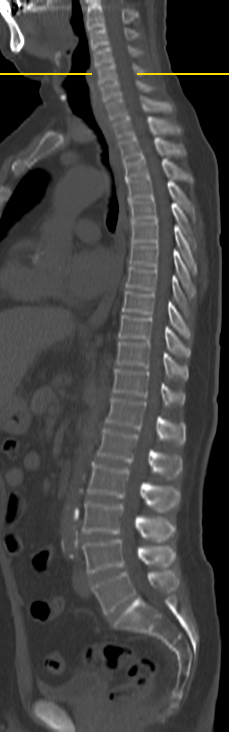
The yellow line on this side view shows where the following axial slice lies.
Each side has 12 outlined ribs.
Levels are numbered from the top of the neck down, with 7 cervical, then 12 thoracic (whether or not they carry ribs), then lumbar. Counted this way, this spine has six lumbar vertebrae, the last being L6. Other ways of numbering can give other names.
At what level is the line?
The line crosses the C5 vertebral body.
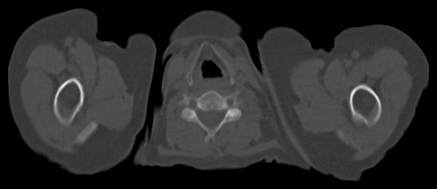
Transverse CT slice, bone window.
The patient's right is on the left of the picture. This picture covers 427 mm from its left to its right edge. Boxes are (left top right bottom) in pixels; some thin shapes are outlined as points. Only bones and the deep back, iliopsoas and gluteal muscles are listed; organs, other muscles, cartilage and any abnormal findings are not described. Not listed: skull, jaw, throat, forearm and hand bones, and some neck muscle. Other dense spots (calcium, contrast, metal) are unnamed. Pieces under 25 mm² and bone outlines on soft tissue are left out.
[{"structure": "C5 vertebra", "location": "outline 211,90 221,96 230,96 237,91 239,104 234,104 233,98 225,101 228,110 237,108 240,115 237,120 221,124 213,138 206,141 208,131 196,121 186,120 181,113 194,111 204,127 216,128 228,110 200,109 194,98 187,104 180,102 184,94 199,97"}, {"structure": "part of C6", "location": "(183 108 193 113)"}, {"structure": "left humerus", "location": "(349 84 381 125)"}, {"structure": "right humerus", "location": "(54 77 83 124)"}, {"structure": "right scapula", "location": "(77 123 95 141)"}, {"structure": "left deep back muscles (part)", "location": "(223 133 231 141)"}]